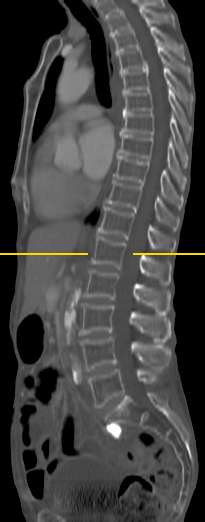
The yellow line on this side view shows where the following axial slice lies.
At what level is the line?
Level: L1.
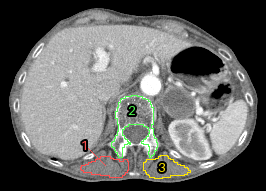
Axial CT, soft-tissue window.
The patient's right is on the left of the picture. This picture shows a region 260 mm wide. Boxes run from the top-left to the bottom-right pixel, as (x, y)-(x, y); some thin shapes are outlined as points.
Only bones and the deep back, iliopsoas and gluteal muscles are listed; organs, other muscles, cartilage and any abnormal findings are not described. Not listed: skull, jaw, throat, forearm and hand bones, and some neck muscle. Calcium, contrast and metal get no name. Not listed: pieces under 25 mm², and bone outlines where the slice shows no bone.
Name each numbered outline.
1: right paraspinal muscles
2: L1
3: left paraspinal muscles
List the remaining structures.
Left rib 7: (222, 51)-(230, 60)
Left rib 8: (237, 71)-(244, 80)
Left rib 9: (246, 93)-(251, 104)
Left rib 10: (238, 131)-(245, 144)
Left rib 11: (201, 162)-(213, 167)
Left rib 12: (171, 150)-(179, 157)
Right rib 7: (32, 44)-(42, 57)
Right rib 8: (18, 73)-(25, 83)
Right rib 9: (14, 99)-(19, 112)
Right rib 10: (21, 133)-(30, 146)
Right rib 11: (49, 161)-(60, 166)
Right rib 12: (85, 153)-(93, 158)